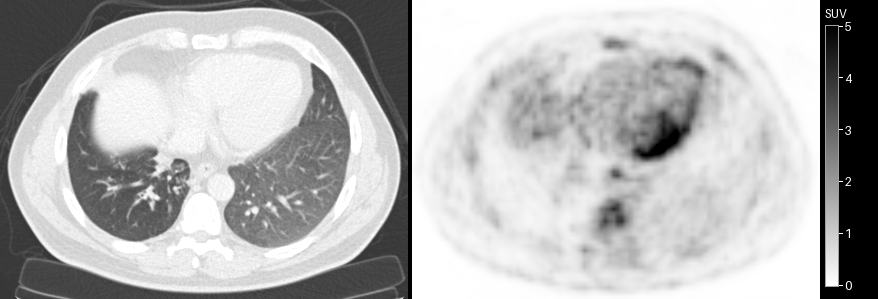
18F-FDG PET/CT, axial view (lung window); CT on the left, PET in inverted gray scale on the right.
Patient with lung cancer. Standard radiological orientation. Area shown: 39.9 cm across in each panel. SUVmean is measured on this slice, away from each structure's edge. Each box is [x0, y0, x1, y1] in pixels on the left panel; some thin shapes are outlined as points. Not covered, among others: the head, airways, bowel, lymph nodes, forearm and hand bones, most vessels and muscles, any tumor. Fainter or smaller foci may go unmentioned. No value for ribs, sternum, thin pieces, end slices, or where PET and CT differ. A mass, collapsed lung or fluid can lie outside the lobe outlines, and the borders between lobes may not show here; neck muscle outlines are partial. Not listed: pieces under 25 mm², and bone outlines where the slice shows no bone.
Level of the lung bases and upper abdomen.
| Structure | Location | Uptake |
|---|---|---|
| liver | [98, 75, 168, 142] | SUVmean 1.6 |
| left lower lobe | [224, 126, 350, 246] | SUVmean 0.7 |
| right lower lobe | [68, 92, 189, 240] | SUVmean 0.4 |
| left upper lobe | [291, 64, 348, 129] | SUVmean 0.5 |
| myocardium | outline 272,61 290,61 298,66 302,76 298,106 284,129 267,145 253,151 229,148 215,129 218,110 252,72 | SUVmean 2.7 |
| right atrium | [171, 93, 205, 134] | SUVmean 1.5 |
| left ventricle | [232, 67, 296, 135] | SUVmean 2.4 |
| right ventricle | [182, 52, 274, 112] | SUVmean 1.6 |
| aorta | [208, 173, 233, 200] | SUVmean 1.3 |
| inferior vena cava | [169, 133, 202, 154] | SUVmean 1.3 |
| left deep back muscles | [203, 253, 254, 275] | SUVmean 1.0 |
| right deep back muscles | [146, 249, 191, 272] | SUVmean 0.7 |
| sternum | [191, 35, 224, 48] | - |
| vertebrae (parts of two levels) | [183, 195, 219, 234] and outline 183,238 198,244 217,241 233,254 230,259 226,259 217,249 208,249 198,254 190,246 175,249 168,254 168,247 172,244 177,246 and [194, 258, 197, 266] | SUVmean 2.9 |
| right ribs | [72, 59, 99, 94] and [55, 129, 65, 163] and [65, 190, 85, 226] and [115, 243, 147, 251] | - |
| left ribs | outline 288,41 310,41 310,45 327,64 330,75 303,55 312,54 312,50 307,45 288,45 and [351, 113, 359, 154] and outline 351,178 354,179 353,191 347,205 332,220 335,215 335,204 and outline 309,238 311,238 310,242 294,254 285,257 265,255 271,250 301,243 | - |